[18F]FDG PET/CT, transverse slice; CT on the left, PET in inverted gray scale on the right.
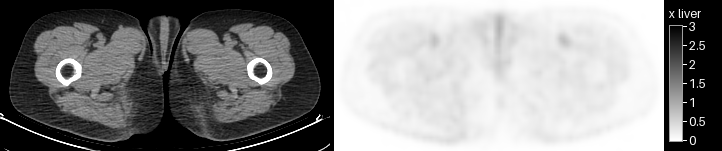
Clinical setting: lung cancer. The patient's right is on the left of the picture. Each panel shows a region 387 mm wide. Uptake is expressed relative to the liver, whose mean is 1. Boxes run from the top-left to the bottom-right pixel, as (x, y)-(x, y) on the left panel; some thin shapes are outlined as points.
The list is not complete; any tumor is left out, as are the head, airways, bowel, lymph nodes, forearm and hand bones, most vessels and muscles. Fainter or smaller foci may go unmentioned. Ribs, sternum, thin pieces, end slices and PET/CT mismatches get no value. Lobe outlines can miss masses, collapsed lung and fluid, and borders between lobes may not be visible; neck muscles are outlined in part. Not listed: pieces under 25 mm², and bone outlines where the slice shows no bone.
Upper thighs.
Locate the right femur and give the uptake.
At (56, 58)-(81, 85); mean uptake 0.2 times the liver's.
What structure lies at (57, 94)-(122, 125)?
Right gluteus maximus, mean uptake 0.3 times the liver's.
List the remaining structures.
Left gluteus maximus: (215, 91)-(273, 121); mean uptake 0.2 times the liver's
Left femur: (247, 58)-(272, 84); mean uptake 0.2 times the liver's